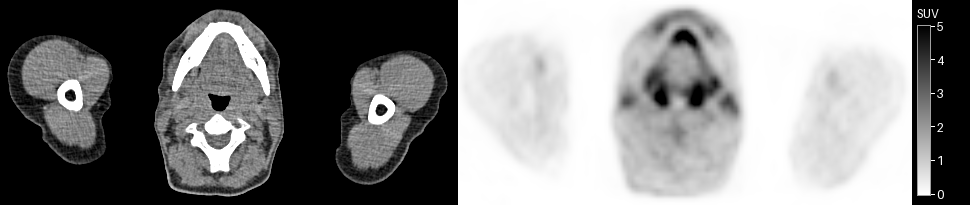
PET/CT with FDG, axial slice; left: CT; right: PET, darker meaning more uptake.
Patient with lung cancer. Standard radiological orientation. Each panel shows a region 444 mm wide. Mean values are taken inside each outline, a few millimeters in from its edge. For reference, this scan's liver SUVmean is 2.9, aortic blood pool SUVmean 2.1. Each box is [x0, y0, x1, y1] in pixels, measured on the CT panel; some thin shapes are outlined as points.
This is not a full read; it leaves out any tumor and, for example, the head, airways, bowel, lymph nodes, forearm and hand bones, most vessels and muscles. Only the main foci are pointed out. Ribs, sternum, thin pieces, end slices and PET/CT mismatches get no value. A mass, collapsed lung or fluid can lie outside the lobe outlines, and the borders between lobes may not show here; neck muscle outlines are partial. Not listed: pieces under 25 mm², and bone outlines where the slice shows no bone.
Level of the upper cervical spine.
Left humerus [368, 95, 394, 124]: SUVmean 0.6. Right humerus, [58, 80, 82, 111], SUVmean 0.5. Cervical vertebra, outline 214,115 221,115 234,129 242,127 237,118 248,125 242,131 241,142 228,155 228,170 211,171 208,155 191,142 194,134 186,131 189,125 196,123 195,130 201,132 211,148 217,151 225,148 233,129 224,133 206,131 205,123, SUVmean 1.9.
Focal uptake at the level of the upper neck, right of the midline, in front of the spine, at [196, 83, 209, 105]: peak above SUV 5, the top of the scale. A focus of increased uptake lies at the level of the upper neck, left of the midline, in front of the spine, at [230, 79, 259, 106]; peak above SUV 5, the top of the scale. A focus of increased uptake lies at the level of the upper neck, over 4 cm in front of the spine, near the midline, at [216, 30, 238, 47]; peak above SUV 5, the top of the scale. There is a focus of increased uptake at the level of the upper neck, right of the midline, in front of the spine (peak SUV 4.3 in this picture), at [190, 76, 197, 85].